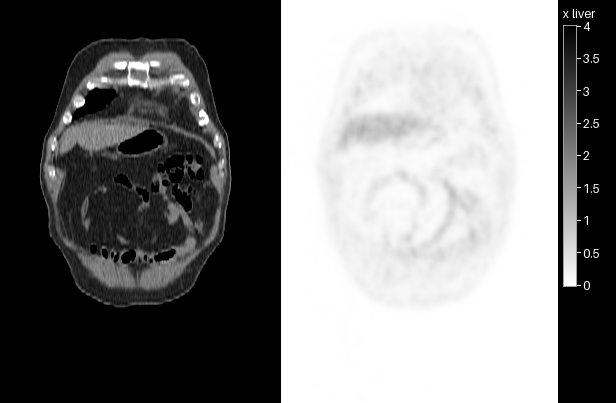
[18F]FDG PET/CT, coronal view; CT on the left, PET in inverted gray scale on the right.
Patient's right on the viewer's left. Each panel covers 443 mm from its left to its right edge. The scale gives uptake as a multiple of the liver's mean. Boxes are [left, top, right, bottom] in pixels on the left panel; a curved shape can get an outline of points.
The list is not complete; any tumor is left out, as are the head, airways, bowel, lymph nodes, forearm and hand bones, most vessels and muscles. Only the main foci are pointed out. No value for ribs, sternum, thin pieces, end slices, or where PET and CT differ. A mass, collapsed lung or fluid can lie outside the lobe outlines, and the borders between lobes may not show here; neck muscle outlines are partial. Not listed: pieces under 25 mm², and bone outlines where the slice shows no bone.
The plane lies in the front part of the trunk.
The liver is at [61, 122, 145, 152], here 0.8 times the whole liver's mean. Right middle lobe at [74, 91, 113, 118]. Stomach [116, 128, 167, 155]: mean uptake 0.3 times the liver's. Sternum at [128, 62, 148, 86]. Left rib: [193, 94, 199, 102].